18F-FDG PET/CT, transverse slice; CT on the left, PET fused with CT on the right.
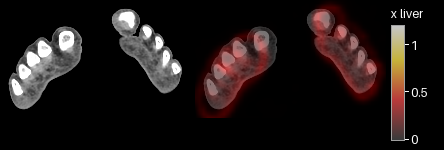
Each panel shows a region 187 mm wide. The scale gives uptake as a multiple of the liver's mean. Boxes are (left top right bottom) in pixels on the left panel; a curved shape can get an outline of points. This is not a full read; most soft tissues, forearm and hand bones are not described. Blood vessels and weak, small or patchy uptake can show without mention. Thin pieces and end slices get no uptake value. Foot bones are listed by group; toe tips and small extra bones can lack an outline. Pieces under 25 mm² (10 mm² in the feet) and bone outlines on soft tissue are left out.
Ankle or foot level.
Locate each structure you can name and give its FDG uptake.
Right metatarsal and toe bones (27 40 50 68) and (59 31 73 50) and (19 65 29 78) and (12 79 21 94): mean uptake 0.2 times the liver's. The left toe bones are at (119 12 134 26) and (162 50 168 66) and (155 37 161 50) and (143 27 150 37) and (172 64 178 73).